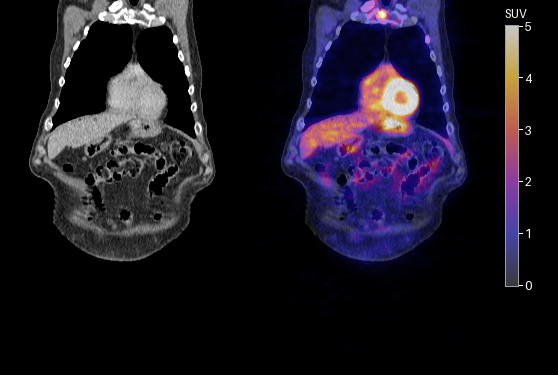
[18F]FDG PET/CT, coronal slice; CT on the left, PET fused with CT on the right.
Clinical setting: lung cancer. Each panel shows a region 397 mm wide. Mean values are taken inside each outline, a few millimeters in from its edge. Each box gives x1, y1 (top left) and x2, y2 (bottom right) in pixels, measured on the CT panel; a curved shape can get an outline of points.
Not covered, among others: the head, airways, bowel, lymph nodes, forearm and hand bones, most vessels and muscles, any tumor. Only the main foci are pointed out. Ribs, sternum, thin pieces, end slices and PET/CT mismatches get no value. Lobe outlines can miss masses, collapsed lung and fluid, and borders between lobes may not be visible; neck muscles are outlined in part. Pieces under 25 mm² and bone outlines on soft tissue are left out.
The plane lies in the front part of the trunk.
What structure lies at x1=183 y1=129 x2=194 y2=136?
Left lower lobe.
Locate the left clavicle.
At x1=144 y1=6 x2=152 y2=10.
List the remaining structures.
Right ribs: x1=99 y1=13 x2=105 y2=20 and x1=84 y1=26 x2=88 y2=35 and x1=73 y1=41 x2=78 y2=50 and x1=64 y1=58 x2=69 y2=66 and x1=59 y1=77 x2=64 y2=85 and x1=56 y1=99 x2=58 y2=108 and x1=45 y1=118 x2=51 y2=128
Stomach: x1=130 y1=120 x2=160 y2=138 and x1=84 y1=135 x2=110 y2=156; SUVmean 3.2
Sternum: x1=114 y1=7 x2=152 y2=25
Right upper lobe: x1=69 y1=22 x2=131 y2=70; SUVmean 0.3
Right middle lobe: x1=52 y1=67 x2=116 y2=126; SUVmean 0.4
Right clavicle: x1=109 y1=0 x2=121 y2=12
Left ribs: x1=160 y1=17 x2=164 y2=23 and x1=173 y1=36 x2=177 y2=42 and x1=178 y1=51 x2=182 y2=61 and x1=184 y1=66 x2=188 y2=74 and x1=188 y1=86 x2=193 y2=95 and x1=190 y1=103 x2=196 y2=111 and x1=195 y1=124 x2=201 y2=132
Left ventricle: x1=141 y1=86 x2=163 y2=115; above SUV 5, the top of the scale
Right ventricle: x1=108 y1=64 x2=152 y2=115; SUVmean 3.3
Left upper lobe: x1=136 y1=26 x2=193 y2=130; SUVmean 0.5
Myocardium: x1=134 y1=81 x2=168 y2=119; above SUV 5, the top of the scale
Liver: x1=47 y1=112 x2=131 y2=158; SUVmean 2.8